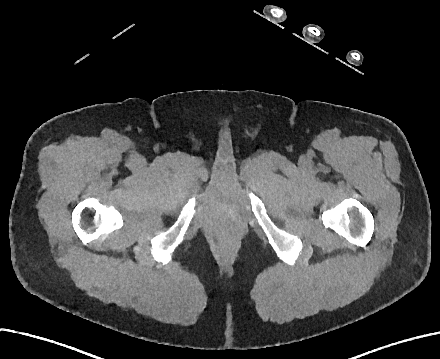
Axial CT, soft-tissue window.
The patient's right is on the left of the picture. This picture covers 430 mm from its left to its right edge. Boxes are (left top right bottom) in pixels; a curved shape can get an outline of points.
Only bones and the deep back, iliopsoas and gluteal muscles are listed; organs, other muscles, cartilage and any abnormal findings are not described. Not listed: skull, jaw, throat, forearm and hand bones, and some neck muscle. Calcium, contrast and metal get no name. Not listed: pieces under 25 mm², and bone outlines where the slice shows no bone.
The slice passes through the pelvis.
On this slice:
Left ischiopubic ramus and ischium: outline 249,194 254,194 262,202 275,226 302,242 292,264 287,264 276,254 253,213
Right ischiopubic ramus and ischium: outline 190,199 194,199 191,219 168,262 163,264 152,256 150,242 177,221
Left femur: (322 197 374 245)
Right femur: (71 197 122 242)
Left gluteus maximus: (255 253 384 319)
Right gluteus maximus: (60 250 204 322)
Left iliopsoas muscle: (329 190 335 194)